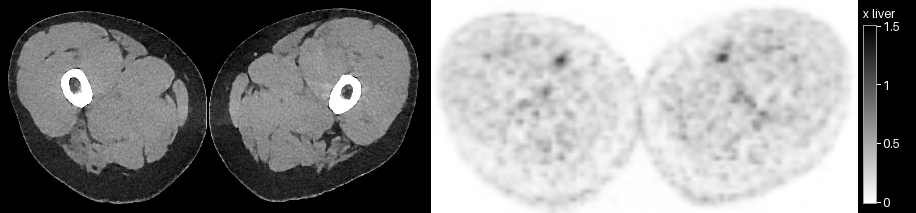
[18F]FDG PET/CT, axial view; left: CT; right: PET, darker meaning more uptake.
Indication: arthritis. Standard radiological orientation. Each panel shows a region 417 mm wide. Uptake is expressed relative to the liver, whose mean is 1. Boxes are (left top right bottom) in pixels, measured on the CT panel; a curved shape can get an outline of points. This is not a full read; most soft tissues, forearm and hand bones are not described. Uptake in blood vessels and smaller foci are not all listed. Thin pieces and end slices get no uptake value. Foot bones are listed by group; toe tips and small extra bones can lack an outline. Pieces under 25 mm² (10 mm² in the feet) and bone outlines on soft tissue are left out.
The slice passes through the thighs.
[{"structure": "left femur", "location": "(329 73 362 113)", "uptake": "mean uptake 0.2 times the liver's"}, {"structure": "right femur", "location": "(60 67 93 107)", "uptake": "mean uptake 0.2 times the liver's"}]